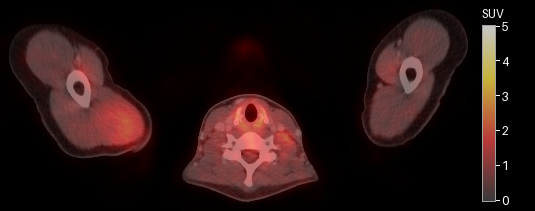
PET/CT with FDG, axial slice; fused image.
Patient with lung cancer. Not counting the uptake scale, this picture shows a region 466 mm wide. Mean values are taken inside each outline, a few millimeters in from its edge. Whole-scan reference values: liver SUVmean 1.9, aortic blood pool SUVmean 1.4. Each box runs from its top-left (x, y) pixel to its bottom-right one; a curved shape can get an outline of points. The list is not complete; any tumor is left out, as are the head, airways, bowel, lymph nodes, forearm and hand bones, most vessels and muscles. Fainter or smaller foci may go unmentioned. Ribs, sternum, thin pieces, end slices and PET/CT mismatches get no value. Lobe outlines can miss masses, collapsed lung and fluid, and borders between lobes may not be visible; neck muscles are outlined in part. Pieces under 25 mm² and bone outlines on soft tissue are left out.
Lower neck.
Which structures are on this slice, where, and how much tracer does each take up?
Structures:
Right lobe of the thyroid: (226, 116) to (232, 126)
Left paraspinal muscles (part): (256, 167) to (275, 183); mean SUV 0.9
Right paraspinal muscles (part): (220, 167) to (239, 180)
Left humerus: (400, 56) to (422, 93); mean SUV 0.4
Right humerus: (66, 70) to (90, 107); mean SUV 0.6
Cervical vertebra: outline (247, 133) (255, 133) (263, 139) (271, 136) (272, 143) (278, 147) (271, 150) (274, 159) (261, 161) (252, 171) (249, 184) (245, 182) (247, 169) (238, 160) (226, 157) (224, 154) (228, 148) (223, 146) (228, 142) (228, 134) (237, 139); mean SUV 1.8